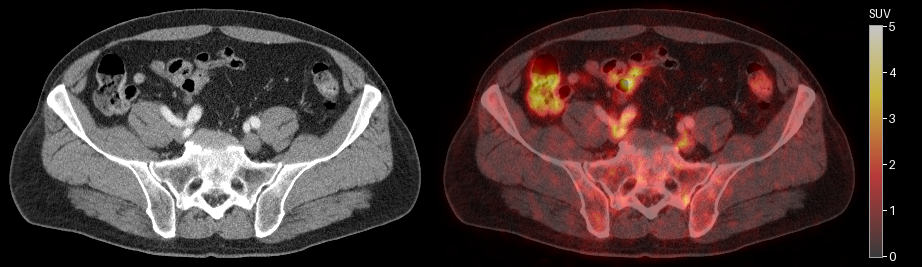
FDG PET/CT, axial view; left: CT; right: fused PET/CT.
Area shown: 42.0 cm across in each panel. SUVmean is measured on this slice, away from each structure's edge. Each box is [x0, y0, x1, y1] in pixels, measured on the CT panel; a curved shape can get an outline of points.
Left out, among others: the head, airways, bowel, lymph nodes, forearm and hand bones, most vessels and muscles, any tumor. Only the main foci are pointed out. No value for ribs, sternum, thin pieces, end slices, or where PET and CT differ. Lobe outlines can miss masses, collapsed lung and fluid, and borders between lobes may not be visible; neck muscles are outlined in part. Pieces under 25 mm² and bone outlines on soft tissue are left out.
Pelvic level.
Outlined structures:
Left iliac artery: [250, 116, 259, 128]
Right iliac artery: [160, 105, 201, 126]
Left iliac vein: [243, 133, 262, 152]; SUVmean about 2.3
Right iliac vein: [171, 129, 184, 141]
Left deep back muscles: [222, 210, 250, 237]; SUVmean about 0.7
Right deep back muscles: [179, 210, 210, 237]; SUVmean about 0.7
Left gluteus maximus: [280, 192, 367, 235]; SUVmean about 0.4
Right gluteus maximus: [66, 189, 147, 235]; SUVmean about 0.5
Left gluteus medius: outline 377,113 382,113 386,119 389,138 386,171 372,180 359,181 291,204 291,193 300,179 347,152 367,132; SUVmean about 0.6
Right gluteus medius: [42, 121, 141, 200]; SUVmean about 0.5
Left iliacus: outline 353,101 356,101 356,112 352,128 333,148 296,160 285,157 286,150 303,135 326,132; SUVmean about 0.6
Left psoas: [259, 107, 296, 146]; SUVmean about 0.6
Right iliopsoas: [76, 102, 170, 157]; SUVmean about 0.8
Left ilium: outline 365,84 372,85 379,92 378,103 370,113 366,128 338,154 305,169 285,196 284,214 278,226 270,234 256,235 254,224 259,196 276,180 283,165 327,155 345,140 356,120; SUVmean about 1.4
Right ilium: outline 59,84 64,84 73,111 93,141 123,158 145,162 152,177 172,196 175,213 175,234 172,237 163,237 153,228 153,221 146,212 145,193 133,170 86,143 49,106 48,95; SUVmean about 1.3
Sacrum: [150, 142, 281, 218]; SUVmean about 1.5